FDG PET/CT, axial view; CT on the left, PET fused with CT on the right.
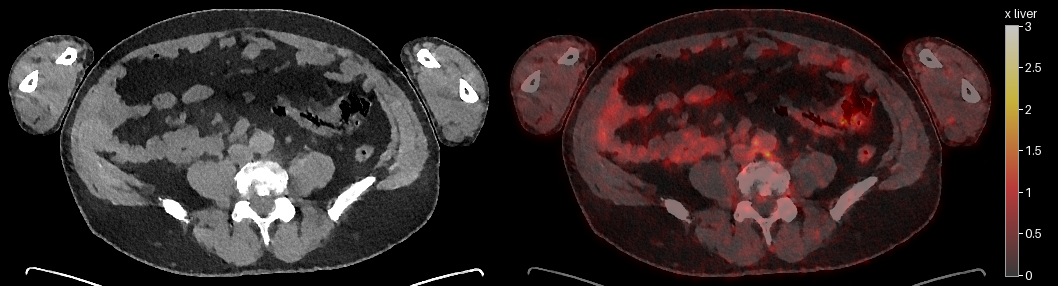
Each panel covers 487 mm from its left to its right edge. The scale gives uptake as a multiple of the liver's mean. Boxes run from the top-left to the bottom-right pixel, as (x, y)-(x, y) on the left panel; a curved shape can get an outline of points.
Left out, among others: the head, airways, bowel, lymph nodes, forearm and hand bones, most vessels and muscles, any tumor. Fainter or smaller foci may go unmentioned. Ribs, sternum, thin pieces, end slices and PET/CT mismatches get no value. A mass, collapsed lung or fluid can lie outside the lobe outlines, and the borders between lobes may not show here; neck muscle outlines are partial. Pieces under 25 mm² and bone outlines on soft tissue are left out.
Level of the iliac crests.
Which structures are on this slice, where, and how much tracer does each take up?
[{"structure": "aorta", "location": "(255, 133)-(272, 150)"}, {"structure": "inferior vena cava", "location": "(230, 145)-(252, 159)"}, {"structure": "left deep back muscles", "location": "(274, 212)-(327, 259)", "uptake": "mean uptake 0.3 times the liver's"}, {"structure": "right deep back muscles", "location": "(197, 214)-(259, 260)", "uptake": "mean uptake 0.3 times the liver's"}, {"structure": "left psoas", "location": "(289, 152)-(331, 190)", "uptake": "mean uptake 0.2 times the liver's"}, {"structure": "right psoas", "location": "(189, 158)-(234, 199)", "uptake": "mean uptake 0.2 times the liver's"}, {"structure": "left ilium", "location": "outline (371, 174) (374, 174) (375, 181) (343, 209) (337, 221) (330, 221) (328, 209) (338, 197)", "uptake": "mean uptake 0.3 times the liver's"}, {"structure": "right ilium", "location": "(156, 196)-(192, 224)"}, {"structure": "vertebrae (parts of two levels)", "location": "(238, 160)-(287, 188) and (276, 199)-(295, 219) and (230, 200)-(248, 221) and (272, 205)-(289, 221) and outline (245, 206) (248, 206) (256, 216) (268, 222) (268, 244) (265, 244) (257, 222) (251, 218) (239, 219) (239, 213)"}]